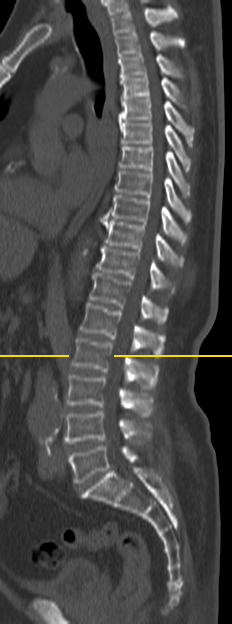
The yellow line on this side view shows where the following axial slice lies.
The line crosses the L2 vertebral body.
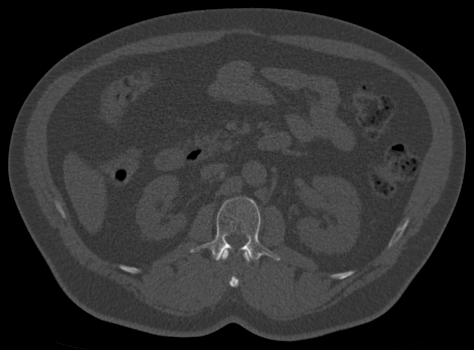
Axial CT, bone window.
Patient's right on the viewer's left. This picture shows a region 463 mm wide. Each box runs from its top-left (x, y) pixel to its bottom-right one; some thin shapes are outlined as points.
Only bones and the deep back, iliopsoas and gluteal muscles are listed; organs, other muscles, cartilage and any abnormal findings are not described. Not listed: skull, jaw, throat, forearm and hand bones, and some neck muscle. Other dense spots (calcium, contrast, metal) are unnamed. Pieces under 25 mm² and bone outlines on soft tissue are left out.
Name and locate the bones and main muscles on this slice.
| Structure | Location |
|---|---|
| part of L1 | (230, 277) to (237, 285) and (222, 249) to (227, 258) |
| L2 vertebra | outline (241, 196) (249, 197) (257, 205) (260, 214) (258, 242) (280, 259) (267, 255) (251, 258) (248, 251) (241, 248) (248, 237) (237, 230) (224, 236) (224, 241) (232, 248) (225, 247) (218, 259) (207, 247) (191, 252) (196, 246) (216, 238) (216, 217) (222, 203) |
| left 11th rib | (388, 219) to (409, 247) |
| left 12th rib | (332, 271) to (354, 278) |
| right 11th rib | (56, 203) to (64, 216) |
| right 12th rib | (119, 265) to (138, 272) |
| left deep back muscles | (242, 260) to (323, 315) |
| right deep back muscles | (147, 254) to (227, 309) |
| left psoas | (264, 206) to (283, 244) |
| right psoas | (190, 205) to (212, 239) |